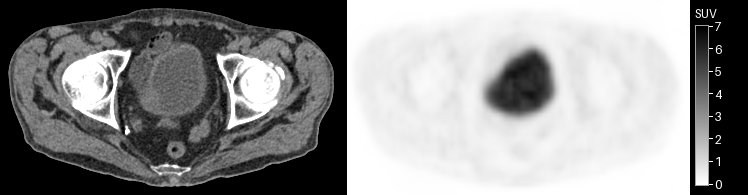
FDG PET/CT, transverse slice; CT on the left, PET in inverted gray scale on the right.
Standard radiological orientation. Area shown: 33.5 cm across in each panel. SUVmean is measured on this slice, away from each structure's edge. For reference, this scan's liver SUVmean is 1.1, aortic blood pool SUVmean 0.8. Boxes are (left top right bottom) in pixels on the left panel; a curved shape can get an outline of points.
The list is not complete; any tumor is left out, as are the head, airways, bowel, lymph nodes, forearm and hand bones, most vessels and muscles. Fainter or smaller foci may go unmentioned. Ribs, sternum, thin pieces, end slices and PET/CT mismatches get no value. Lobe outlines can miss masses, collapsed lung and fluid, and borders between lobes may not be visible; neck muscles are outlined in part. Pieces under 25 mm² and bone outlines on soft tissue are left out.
The slice passes through the pelvis.
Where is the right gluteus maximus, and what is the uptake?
Outline 31,116 54,119 108,142 142,162 147,172 138,174 93,155 52,148 35,137 29,124; SUVmean about 0.5.
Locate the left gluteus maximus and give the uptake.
Outline 308,118 313,118 313,128 300,145 255,155 210,171 198,169 203,159 238,142; SUVmean about 0.5.
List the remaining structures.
Left hip bone around the acetabulum: (217 53 276 128); SUVmean about 0.6
Left femur: (240 64 281 103); SUVmean about 0.3
Coccyx or lowest sacrum: (155 164 183 174)
Left gluteus minimus: outline 300,56 308,64 304,91 288,109 278,112 277,105 291,91 297,78 297,59; SUVmean about 0.5
Right external iliac or femoral artery: (91 32 100 41)
Right hip bone around the acetabulum: (75 50 130 128); SUVmean about 0.6
Left external iliac or femoral artery: (240 36 251 46)
Left iliopsoas: (244 38 282 58); SUVmean about 0.6
Left gluteus medius: (288 65 327 120); SUVmean about 0.6
Urinary bladder: (131 43 207 113); peak SUV 6.5 in this picture
Right gluteus medius: (14 59 46 115); SUVmean about 0.5
Right external iliac or femoral vein: (101 36 114 46)
Right gluteus minimus: outline 41,64 46,65 46,78 51,88 66,102 68,109 60,108 41,94 37,80; SUVmean about 0.6
Right iliopsoas: (60 35 96 52); SUVmean about 0.6
Right femur: (61 58 106 104); SUVmean about 0.3
Left external iliac or femoral vein: (228 39 239 51)